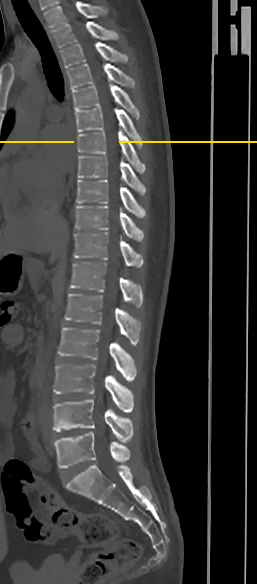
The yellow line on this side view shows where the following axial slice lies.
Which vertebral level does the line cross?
The slice is at T7.
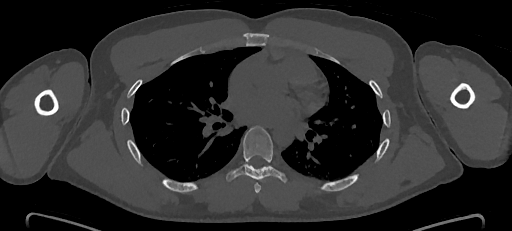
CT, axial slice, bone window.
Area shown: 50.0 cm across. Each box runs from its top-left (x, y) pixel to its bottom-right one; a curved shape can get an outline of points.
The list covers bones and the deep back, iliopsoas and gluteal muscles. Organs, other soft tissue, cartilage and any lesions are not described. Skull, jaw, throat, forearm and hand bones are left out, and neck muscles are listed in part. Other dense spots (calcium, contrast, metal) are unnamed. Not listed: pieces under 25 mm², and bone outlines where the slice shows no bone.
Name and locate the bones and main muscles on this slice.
Labeled structures:
Part of T6: (255, 184) to (260, 192)
T7 vertebra: (242, 126) to (274, 160) and (227, 166) to (280, 180)
Left 3rd rib: (314, 48) to (337, 63)
Left 4th rib: (369, 79) to (382, 96)
Left 5th rib: (383, 108) to (390, 126)
Left 6th rib: (377, 137) to (390, 160)
Left 7th rib: (319, 173) to (359, 190)
Right 3rd rib: (172, 47) to (203, 63)
Right 4th rib: (127, 79) to (142, 96)
Right 5th rib: (121, 107) to (128, 123)
Right 6th rib: (127, 139) to (140, 163)
Right 7th rib: (160, 178) to (194, 192)
Sternum: (242, 33) to (270, 45)
Left humerus: (450, 83) to (475, 109)
Right humerus: (34, 89) to (59, 115)
Left deep back muscles: (263, 179) to (303, 204)
Right deep back muscles: (209, 176) to (253, 204)